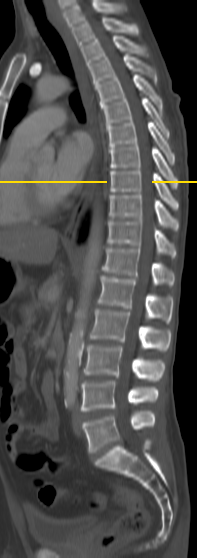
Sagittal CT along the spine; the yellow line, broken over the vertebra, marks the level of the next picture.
Level: T9.
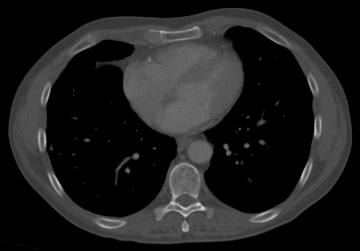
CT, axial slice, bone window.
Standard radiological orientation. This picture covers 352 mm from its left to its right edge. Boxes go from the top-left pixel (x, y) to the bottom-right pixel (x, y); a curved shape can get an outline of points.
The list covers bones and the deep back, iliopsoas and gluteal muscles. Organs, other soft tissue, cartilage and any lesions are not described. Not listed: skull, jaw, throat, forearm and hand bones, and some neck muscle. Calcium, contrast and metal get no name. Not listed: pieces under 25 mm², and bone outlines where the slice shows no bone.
Part of T8: (182, 221) to (187, 231). T9 vertebra: (155, 162) to (214, 220). Left 5th rib: (261, 30) to (291, 48). Left 6th rib at (307, 73) to (318, 95). Left 7th rib: (315, 116) to (320, 138). The left 8th rib is at (299, 159) to (311, 186). The left 9th rib is at (248, 210) to (278, 222). Right 5th rib at (68, 36) to (92, 55). The right 6th rib is at (41, 82) to (50, 106). The right 7th rib is at (38, 129) to (46, 151). The right 8th rib is at (48, 173) to (63, 197). Right 9th rib at (95, 218) to (126, 228). The sternum is at (159, 27) to (198, 42). The left deep back muscles are at (190, 215) to (237, 231). Right deep back muscles at (138, 213) to (180, 232).